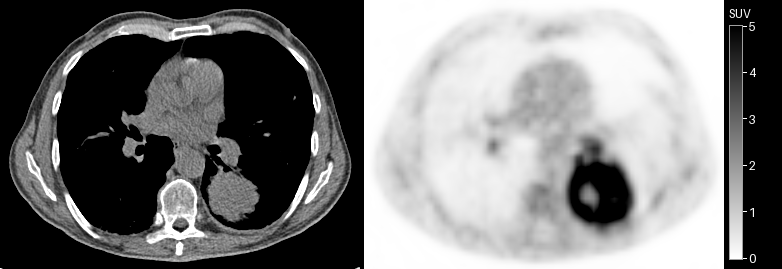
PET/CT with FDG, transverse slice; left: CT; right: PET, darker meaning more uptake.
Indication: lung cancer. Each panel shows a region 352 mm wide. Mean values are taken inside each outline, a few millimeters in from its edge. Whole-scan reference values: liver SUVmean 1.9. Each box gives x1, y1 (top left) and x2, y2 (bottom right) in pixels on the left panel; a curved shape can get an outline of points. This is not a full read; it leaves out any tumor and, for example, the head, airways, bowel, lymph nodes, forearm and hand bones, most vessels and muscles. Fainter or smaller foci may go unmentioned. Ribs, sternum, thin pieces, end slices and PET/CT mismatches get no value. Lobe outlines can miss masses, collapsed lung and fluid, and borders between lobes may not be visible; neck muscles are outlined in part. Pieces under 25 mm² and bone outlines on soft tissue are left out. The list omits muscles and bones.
The slice passes through the chest.
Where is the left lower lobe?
Outline 241,156 252,160 269,174 289,202 274,221 258,229 241,229 262,219 264,203 269,201 268,191 258,168 251,161 239,160 and x1=201 y1=156 x2=219 y2=190.
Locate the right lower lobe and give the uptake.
At x1=67 y1=136 x2=174 y2=233; SUVmean 0.4, well below the liver.
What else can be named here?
Junction of the right ventricular outflow tract and the main pulmonary artery: x1=188 y1=60 x2=221 y2=101; SUVmean 1.6, below the liver
Right atrium: x1=147 y1=71 x2=164 y2=96
Left atrium: x1=162 y1=114 x2=201 y2=138; SUVmean 1.3, below the liver
Right middle lobe: x1=58 y1=74 x2=147 y2=184; SUVmean 0.5, well below the liver
Aorta: x1=175 y1=149 x2=204 y2=178 and x1=172 y1=91 x2=184 y2=102; SUVmean 1.4, below the liver
Left upper lobe: x1=218 y1=79 x2=314 y2=201; SUVmean 0.6, well below the liver
Right upper lobe: x1=68 y1=36 x2=180 y2=81; SUVmean 0.3, well below the liver
Pulmonary artery: x1=228 y1=146 x2=238 y2=158
An area of increased uptake lies in the chest, left of the midline, next to the left lower lobe and the left upper lobe, covering x1=201 y1=138 x2=269 y2=232; peak above SUV 5, the top of the scale.